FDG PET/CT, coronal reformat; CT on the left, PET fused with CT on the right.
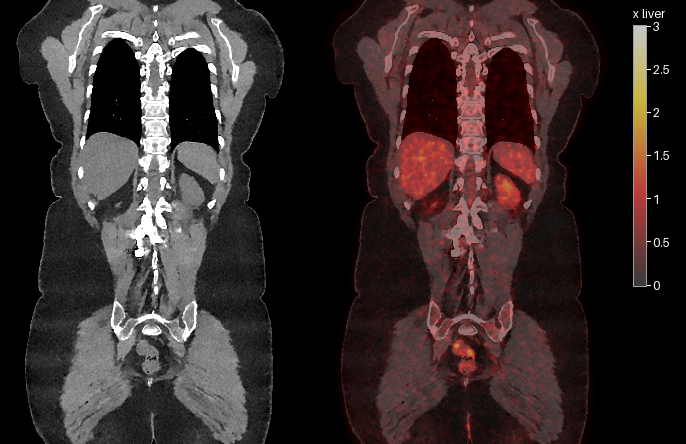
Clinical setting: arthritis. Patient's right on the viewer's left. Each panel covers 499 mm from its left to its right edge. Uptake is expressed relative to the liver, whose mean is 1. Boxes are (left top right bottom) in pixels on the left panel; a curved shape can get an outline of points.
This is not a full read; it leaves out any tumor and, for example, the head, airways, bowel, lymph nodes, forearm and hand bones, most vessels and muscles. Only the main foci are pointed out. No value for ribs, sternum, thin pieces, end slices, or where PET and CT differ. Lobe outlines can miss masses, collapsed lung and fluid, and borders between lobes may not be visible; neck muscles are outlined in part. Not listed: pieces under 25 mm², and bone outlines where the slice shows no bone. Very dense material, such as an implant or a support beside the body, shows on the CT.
The plane lies in the back part of the trunk.
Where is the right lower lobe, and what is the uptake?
At (86 46 140 144); mean uptake 0.3 times the liver's.
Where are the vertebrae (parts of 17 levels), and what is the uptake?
At (154 6 156 10) and (155 20 156 25) and (153 31 157 40) and (136 38 142 44) and (169 38 173 44) and (147 44 161 54) and (155 51 170 67) and (140 54 153 64) and (145 65 149 77) and (158 65 164 77) and (155 86 165 102) and (143 88 153 102) and (143 103 167 119) and (144 121 166 135) and (143 136 166 153) and (141 155 151 169) and (158 155 166 170) and (141 178 146 189) and (160 178 165 189) and (136 196 175 225) and outline 143,215 143,224 145,226 152,225 156,229 157,237 160,240 154,244 152,244 150,236 147,233 144,233 142,229 136,228 136,226 141,223 141,216 and (161 218 166 229) and (152 251 156 268) and (154 270 156 283) and (154 286 156 293); mean uptake 0.5 times the liver's.
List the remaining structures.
Left lower lobe: (169 46 218 149); mean uptake 0.3 times the liver's
Right scapula: outline 99,3 100,8 92,14 92,17 90,18 89,22 85,24 81,30 78,45 76,46 74,65 70,72 68,69 69,55 75,50 77,40 79,39 79,31 82,25 91,17 90,6
Right gluteus maximus: (65 305 126 443); mean uptake 0.2 times the liver's
Right upper lobe: (102 36 128 50)
Liver: (82 131 137 199); here 0.9 times the whole liver's mean
Left ribs: (175 33 195 39) and outline 194,45 204,45 209,49 209,52 202,52 201,50 197,50 195,48 185,48 182,52 179,52 174,57 171,57 171,51 175,48 185,48 186,46 190,48 and (207 64 215 73) and (165 65 171 75) and (164 81 167 90) and (210 84 215 97) and (165 98 167 105) and (214 110 219 123) and (218 136 222 148) and (219 168 223 179) and (166 184 168 188) and (207 200 213 207)
Right ilium: (112 301 125 332); mean uptake 0.5 times the liver's
Left deep back muscles: (157 219 201 317) and (157 13 178 49); mean uptake 0.2 times the liver's
Left gluteus maximus: (175 313 242 439); mean uptake 0.2 times the liver's
Left ilium: (182 301 196 338); mean uptake 0.5 times the liver's
Right deep back muscles: (104 223 151 315) and (132 13 153 48); mean uptake 0.2 times the liver's
Left kidney: (179 173 205 208); mean uptake 1.2 times the liver's
Left scapula: outline 213,18 217,18 221,20 219,23 219,28 221,30 221,33 226,36 226,38 228,39 228,42 230,44 231,57 233,62 237,64 238,66 237,78 235,80 233,79 233,64 230,58 229,44 224,39 224,36 221,34 218,26 213,22 212,20
Right kidney: (114 200 120 207)
Spleen: (177 141 218 182); mean uptake 0.8 times the liver's
Right ribs: outline 110,30 123,31 124,33 133,36 136,44 135,45 131,40 121,37 103,37 102,35 and (93 45 102 55) and (135 53 140 59) and (89 64 95 74) and (140 65 144 75) and (141 81 144 90) and (87 85 92 98) and (141 98 143 107) and (84 110 89 122) and (141 116 144 123) and (80 136 84 147) and (79 166 82 177) and (137 184 140 189) and (88 200 93 209)
Sacrum and coccyx: outline 153,310 153,313 161,319 177,321 178,327 184,331 181,342 172,337 169,328 164,323 160,323 154,318 136,323 128,338 121,339 119,337 118,329 123,328 127,320 140,319 141,316 150,315 and (141 324 160 334) and (148 378 151 383); mean uptake 0.5 times the liver's